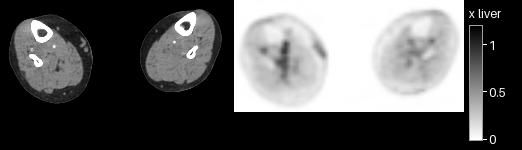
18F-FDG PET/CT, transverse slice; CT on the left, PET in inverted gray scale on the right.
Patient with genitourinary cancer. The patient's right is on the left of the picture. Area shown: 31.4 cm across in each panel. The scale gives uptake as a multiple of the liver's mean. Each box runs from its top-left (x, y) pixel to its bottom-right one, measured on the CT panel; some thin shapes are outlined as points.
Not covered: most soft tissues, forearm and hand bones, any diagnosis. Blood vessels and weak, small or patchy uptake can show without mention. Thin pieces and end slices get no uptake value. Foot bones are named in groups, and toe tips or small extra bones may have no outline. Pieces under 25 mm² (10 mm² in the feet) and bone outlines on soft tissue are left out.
The slice passes through the lower legs.
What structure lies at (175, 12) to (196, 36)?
Left tibia, mean uptake 0.1 times the liver's.
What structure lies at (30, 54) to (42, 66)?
Right fibula.
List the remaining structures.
Left fibula: (187, 46) to (197, 58)
Right tibia: (31, 20) to (52, 42); mean uptake 0.1 times the liver's